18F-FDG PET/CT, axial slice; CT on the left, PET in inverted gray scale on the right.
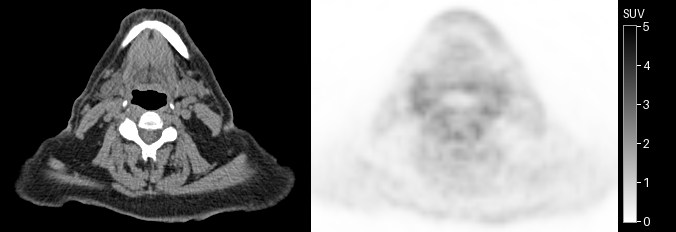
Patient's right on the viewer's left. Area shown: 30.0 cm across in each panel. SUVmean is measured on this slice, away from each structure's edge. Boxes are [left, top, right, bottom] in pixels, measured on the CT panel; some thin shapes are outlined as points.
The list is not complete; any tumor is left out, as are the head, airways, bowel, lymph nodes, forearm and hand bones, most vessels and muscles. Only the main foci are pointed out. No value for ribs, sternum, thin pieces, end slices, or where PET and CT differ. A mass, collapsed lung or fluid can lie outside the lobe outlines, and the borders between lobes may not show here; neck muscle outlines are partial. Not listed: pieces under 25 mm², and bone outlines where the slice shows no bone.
Level of the middle cervical spine.
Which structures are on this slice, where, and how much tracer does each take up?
Cervical vertebrae (parts of two levels): [141, 111, 160, 127] and outline 125,120 133,123 137,135 147,145 157,142 164,130 170,127 175,130 175,138 161,143 155,150 156,160 152,156 143,160 141,145 122,135 119,129